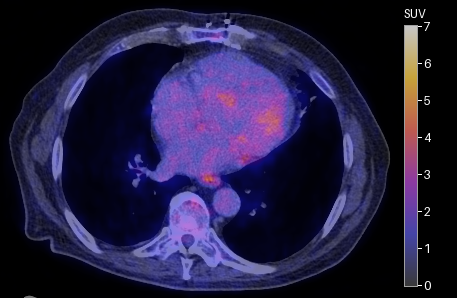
FDG PET/CT, axial slice; fused image.
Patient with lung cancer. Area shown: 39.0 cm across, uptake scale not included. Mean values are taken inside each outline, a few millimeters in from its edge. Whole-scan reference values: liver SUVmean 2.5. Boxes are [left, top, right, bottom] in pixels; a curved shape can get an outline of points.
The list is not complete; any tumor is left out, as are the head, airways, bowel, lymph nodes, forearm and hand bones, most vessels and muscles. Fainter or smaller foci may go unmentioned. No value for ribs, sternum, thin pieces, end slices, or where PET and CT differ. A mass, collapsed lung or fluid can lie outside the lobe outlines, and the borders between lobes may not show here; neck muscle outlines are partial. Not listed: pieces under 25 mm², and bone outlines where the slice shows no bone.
The slice passes through the chest.
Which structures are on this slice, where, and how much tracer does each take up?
On this slice:
- Left lower lobe: [225, 110, 342, 261]; SUVmean 0.3, well below the liver
- Right lower lobe: [63, 95, 188, 244]; SUVmean 0.4, well below the liver
- Right middle lobe: [80, 44, 181, 134]; SUVmean 0.3, well below the liver
- Left upper lobe: [297, 73, 335, 121]
- Myocardium: outline 272,75 284,81 293,93 296,105 293,123 278,147 264,157 240,163 237,156 264,144 279,129 286,114 285,96 278,87 268,84 252,90 234,106 211,104 245,79; SUVmean 2.3, similar to the liver
- Left atrium: [165, 127, 234, 174]; SUVmean 1.9, below the liver
- Right atrium: [149, 76, 196, 140]; SUVmean 1.9, below the liver
- Left ventricle: [206, 85, 285, 155]; SUVmean 2.5, similar to the liver
- Right ventricle: [188, 50, 271, 106]; SUVmean 1.7, below the liver
- Aorta: [212, 187, 241, 217]; SUVmean 1.9, below the liver
- Left deep back muscles: [191, 261, 234, 280]; SUVmean 1.0
- Right deep back muscles: [138, 256, 181, 275]; SUVmean 1.0
- Sternum: [188, 27, 228, 44]
- Vertebrae (parts of two levels): [159, 191, 218, 266] and [182, 258, 191, 278]; SUVmean 1.9
- Right ribs: [65, 75, 85, 109] and [52, 139, 62, 180] and outline 66,210 93,238 94,244 101,252 92,251 75,234 66,218 and outline 166,227 170,235 154,254 134,255 135,250 154,240
- Left ribs: [312, 76, 335, 98] and [343, 135, 351, 169] and outline 343,195 344,203 338,217 322,238 323,225 337,199 and outline 212,230 235,255 251,264 273,269 249,272 222,262 207,240